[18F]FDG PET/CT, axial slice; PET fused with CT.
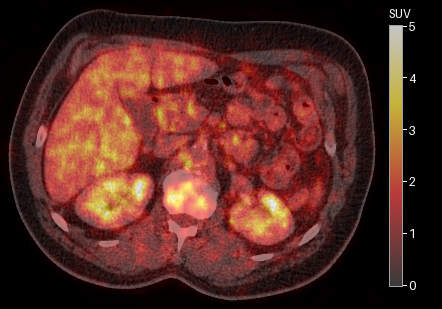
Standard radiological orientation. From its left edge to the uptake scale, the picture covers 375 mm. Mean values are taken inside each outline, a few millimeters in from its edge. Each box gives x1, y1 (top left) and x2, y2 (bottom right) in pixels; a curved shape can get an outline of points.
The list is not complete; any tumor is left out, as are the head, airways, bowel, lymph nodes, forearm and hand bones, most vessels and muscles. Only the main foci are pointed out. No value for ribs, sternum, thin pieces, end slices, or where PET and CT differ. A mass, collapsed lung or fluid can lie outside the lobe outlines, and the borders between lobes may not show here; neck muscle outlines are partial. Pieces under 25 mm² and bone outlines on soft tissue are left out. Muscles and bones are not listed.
Abdomen.
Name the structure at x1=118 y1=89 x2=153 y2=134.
Gallbladder, mean SUV 1.1, below the liver.
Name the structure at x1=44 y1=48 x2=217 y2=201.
Liver, mean SUV 2.3.
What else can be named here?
Right kidney: x1=75 y1=172 x2=153 y2=228; mean SUV 2.8, above the liver
Left kidney: x1=230 y1=191 x2=294 y2=244; mean SUV 2.7, above the liver
Stomach with its contents: x1=177 y1=97 x2=185 y2=105
IVC: x1=154 y1=135 x2=180 y2=156; mean SUV 1.4, below the liver
Spleen: x1=314 y1=186 x2=322 y2=204
Pancreas: x1=167 y1=100 x2=202 y2=131; mean SUV 1.8, below the liver
Aorta: x1=187 y1=145 x2=209 y2=165; mean SUV 1.4, below the liver
Increased uptake in or close to the left kidney lies at x1=266 y1=198 x2=277 y2=211; peak above the display maximum of SUV 5. Increased uptake in or close to the right kidney lies at x1=107 y1=183 x2=114 y2=188 and x1=134 y1=181 x2=143 y2=197; highest among them: peak above the display maximum of SUV 5.